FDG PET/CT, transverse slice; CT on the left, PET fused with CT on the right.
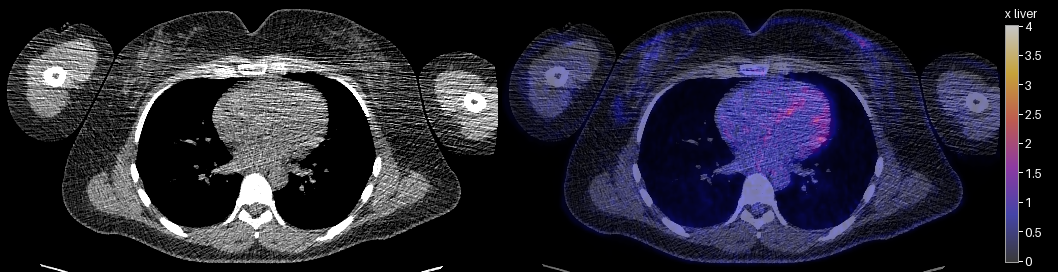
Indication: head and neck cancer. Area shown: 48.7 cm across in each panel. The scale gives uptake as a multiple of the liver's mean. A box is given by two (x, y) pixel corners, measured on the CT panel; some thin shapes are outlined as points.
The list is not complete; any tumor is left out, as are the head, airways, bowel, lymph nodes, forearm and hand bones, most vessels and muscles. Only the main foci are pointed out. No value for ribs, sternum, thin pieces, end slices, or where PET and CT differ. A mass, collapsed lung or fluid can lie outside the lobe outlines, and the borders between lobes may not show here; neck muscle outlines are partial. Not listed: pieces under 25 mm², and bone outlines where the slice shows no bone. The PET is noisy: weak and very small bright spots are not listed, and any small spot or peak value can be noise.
The slice passes through the chest.
Left lower lobe (273, 157)-(369, 228): mean uptake 0.3 times the liver's. Right lower lobe (138, 151)-(240, 227): mean uptake 0.3 times the liver's. Right middle lobe (136, 80)-(237, 168): mean uptake 0.2 times the liver's. Left upper lobe (287, 74)-(372, 167): mean uptake 0.3 times the liver's. Myocardium, outline (298, 90) (318, 92) (328, 110) (324, 137) (301, 155) (295, 154) (294, 149) (305, 144) (319, 128) (317, 101) (313, 97) (303, 97) (287, 114) (281, 117) (269, 115) (274, 107), mean uptake 1.2 times the liver's. The left atrium is at (235, 135)-(293, 168), mean uptake 0.8 times the liver's. Right atrium, (212, 101)-(250, 143), mean uptake 0.9 times the liver's. Left ventricle (265, 98)-(319, 148): mean uptake 0.9 times the liver's. The right ventricle is at (232, 81)-(301, 115), mean uptake 0.8 times the liver's. Aorta (267, 169)-(287, 190): mean uptake 0.8 times the liver's. Left deep back muscles (262, 223)-(297, 246): mean uptake 0.3 times the liver's. Right deep back muscles, (217, 223)-(251, 243), mean uptake 0.3 times the liver's. The left humerus is at (463, 93)-(486, 112), mean uptake 0.3 times the liver's. Right humerus, (43, 67)-(65, 86), mean uptake 0.4 times the liver's. Sternum at (237, 63)-(268, 74). Vertebra at (240, 175)-(271, 205) and (239, 215)-(271, 228). Right ribs: (136, 88)-(164, 142) and (132, 164)-(138, 181) and (139, 190)-(150, 206) and (224, 200)-(240, 224) and (161, 218)-(187, 235). Left ribs at (337, 78)-(368, 116) and (372, 158)-(380, 176) and (361, 185)-(371, 202) and (270, 202)-(284, 225) and (316, 217)-(350, 240).